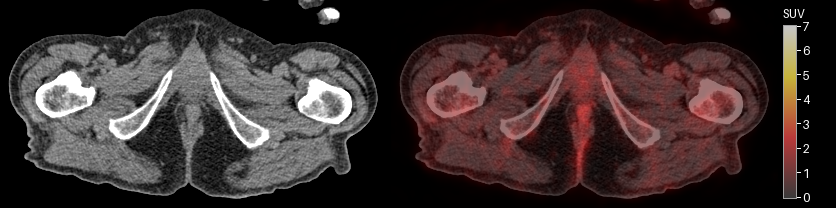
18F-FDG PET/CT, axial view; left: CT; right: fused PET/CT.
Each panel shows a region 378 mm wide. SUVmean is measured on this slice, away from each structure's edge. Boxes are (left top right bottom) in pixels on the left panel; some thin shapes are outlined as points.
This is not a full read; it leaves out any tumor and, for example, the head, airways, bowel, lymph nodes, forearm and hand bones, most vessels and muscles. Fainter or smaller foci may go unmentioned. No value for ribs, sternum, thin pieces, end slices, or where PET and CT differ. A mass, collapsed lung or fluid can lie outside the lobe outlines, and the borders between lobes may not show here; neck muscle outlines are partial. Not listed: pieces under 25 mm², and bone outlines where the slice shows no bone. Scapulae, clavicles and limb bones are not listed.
Pelvic level.
Left gluteus maximus, (231 136 332 184), SUVmean about 0.7. Right gluteus maximus (48 126 158 179): SUVmean about 0.7. Left iliopsoas: (298 77 306 84). The left hip bone is at outline 208,72 216,77 224,95 242,116 267,129 267,139 261,144 248,147 234,133, SUVmean about 1.0. Right hip bone outline 168,71 172,73 166,90 146,125 130,138 117,138 110,130 110,119 121,119 141,108 154,95: SUVmean about 1.0.